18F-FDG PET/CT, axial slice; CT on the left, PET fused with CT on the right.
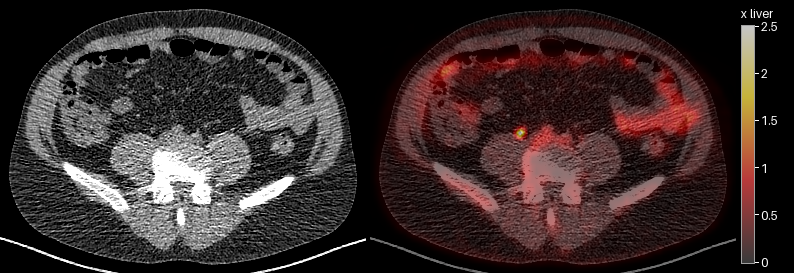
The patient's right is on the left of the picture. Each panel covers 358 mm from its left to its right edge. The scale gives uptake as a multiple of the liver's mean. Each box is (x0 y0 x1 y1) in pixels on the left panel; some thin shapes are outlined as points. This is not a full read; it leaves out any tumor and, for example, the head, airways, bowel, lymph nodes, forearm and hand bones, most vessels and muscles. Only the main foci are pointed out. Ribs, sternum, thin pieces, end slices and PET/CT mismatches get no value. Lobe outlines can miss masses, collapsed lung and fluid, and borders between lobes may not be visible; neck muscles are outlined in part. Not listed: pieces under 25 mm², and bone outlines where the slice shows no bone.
Level of the iliac crests.
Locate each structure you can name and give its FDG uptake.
On this slice:
Left common iliac artery: (192 132 202 142)
Right common iliac artery: (170 125 183 134)
Left common iliac vein: (175 134 194 144)
Right common iliac vein: (160 131 176 144)
Left paraspinal muscles: (187 203 240 247); about 0.2 x liver
Right paraspinal muscles: (129 200 176 245); about 0.3 x liver
Right gluteus medius: (75 183 105 205)
Left psoas muscle: (209 134 248 181); about 0.2 x liver
Right psoas muscle: (110 134 154 181); about 0.2 x liver
Right iliacus muscle: (100 175 109 182)
Left iliac bone: outline 289,174 293,174 294,179 279,194 241,210 240,203 246,197; about 0.3 x liver
Right iliac bone: outline 61,162 68,162 93,179 116,189 128,210 115,210 100,194 73,179; about 0.5 x liver
Vertebrae (parts of two levels): (138 151 211 204) and (163 194 172 201) and (193 195 202 202) and (177 209 183 224); about 0.5 x liver